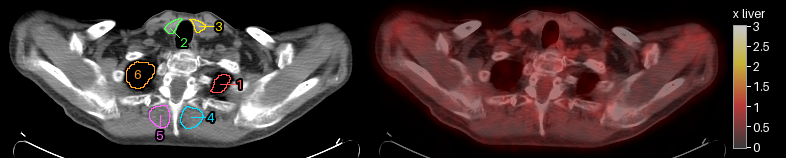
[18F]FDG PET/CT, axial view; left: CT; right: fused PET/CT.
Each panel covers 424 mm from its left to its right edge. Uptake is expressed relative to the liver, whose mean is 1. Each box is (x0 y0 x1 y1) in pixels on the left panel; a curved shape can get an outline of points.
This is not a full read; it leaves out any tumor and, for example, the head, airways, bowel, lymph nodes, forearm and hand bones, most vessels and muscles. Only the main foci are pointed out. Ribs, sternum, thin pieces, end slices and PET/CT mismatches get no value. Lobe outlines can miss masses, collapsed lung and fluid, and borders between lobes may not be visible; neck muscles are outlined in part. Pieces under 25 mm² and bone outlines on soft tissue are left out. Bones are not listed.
Level of the thoracic inlet.
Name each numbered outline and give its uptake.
1: left upper lobe
2: right thyroid lobe
3: left thyroid lobe
4: left deep back muscles, mean uptake 0.6 times the liver's
5: right deep back muscles, mean uptake 0.6 times the liver's
6: right upper lobe